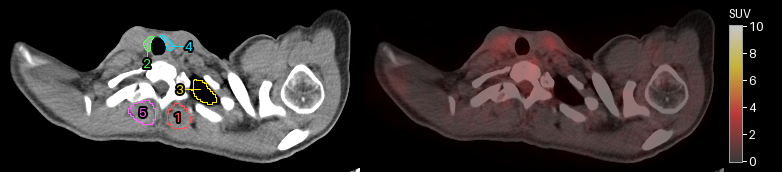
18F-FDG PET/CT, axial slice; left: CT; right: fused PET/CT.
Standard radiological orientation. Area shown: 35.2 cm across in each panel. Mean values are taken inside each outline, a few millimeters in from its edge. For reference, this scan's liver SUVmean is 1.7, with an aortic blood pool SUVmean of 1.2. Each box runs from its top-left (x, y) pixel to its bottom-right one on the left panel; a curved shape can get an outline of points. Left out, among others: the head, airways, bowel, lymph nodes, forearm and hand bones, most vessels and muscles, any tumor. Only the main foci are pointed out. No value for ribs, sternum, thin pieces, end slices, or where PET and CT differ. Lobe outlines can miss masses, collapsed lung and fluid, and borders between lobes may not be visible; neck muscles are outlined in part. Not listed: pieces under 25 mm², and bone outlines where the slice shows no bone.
The slice passes through the thoracic inlet.
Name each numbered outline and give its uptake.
1: left deep back muscles, SUVmean 0.4
2: right thyroid lobe
3: left upper lobe
4: left thyroid lobe
5: right deep back muscles, SUVmean 0.6
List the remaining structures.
Left clavicle: outline (229, 72) (241, 82) (251, 106) (257, 113) (256, 116) (249, 113) (239, 102) (228, 78)
Right clavicle: (22, 49) to (40, 63)
Left humerus: (281, 63) to (323, 113); SUVmean 0.5
Left scapula: (258, 82) to (287, 118) and (279, 129) to (308, 149); SUVmean 0.7
Vertebrae (parts of two levels): (146, 62) to (176, 80) and (160, 81) to (187, 104) and (128, 84) to (153, 101); SUVmean 1.4
Right ribs: (110, 69) to (142, 85) and (107, 82) to (137, 105)
Left ribs: (177, 74) to (189, 86) and (203, 76) to (218, 87) and (220, 98) to (234, 108) and (195, 105) to (220, 120)